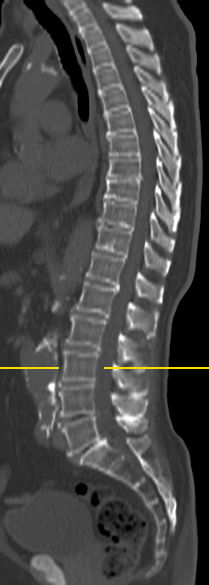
Sagittal CT along the spine; the yellow line, broken over the vertebra, marks the level of the next picture.
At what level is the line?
The line crosses the L3 vertebral body.
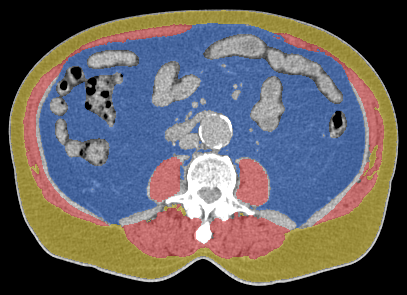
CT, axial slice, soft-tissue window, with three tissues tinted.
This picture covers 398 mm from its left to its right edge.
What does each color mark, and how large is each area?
Blue: visceral fat, 322 cm²
Yellow: subcutaneous fat, 198 cm²
Red: skeletal muscle, 128 cm²